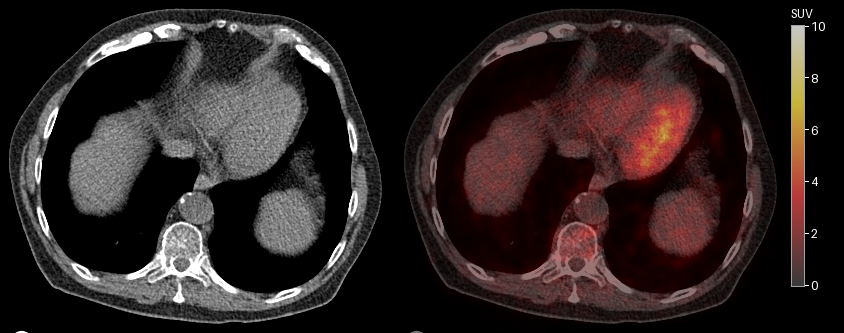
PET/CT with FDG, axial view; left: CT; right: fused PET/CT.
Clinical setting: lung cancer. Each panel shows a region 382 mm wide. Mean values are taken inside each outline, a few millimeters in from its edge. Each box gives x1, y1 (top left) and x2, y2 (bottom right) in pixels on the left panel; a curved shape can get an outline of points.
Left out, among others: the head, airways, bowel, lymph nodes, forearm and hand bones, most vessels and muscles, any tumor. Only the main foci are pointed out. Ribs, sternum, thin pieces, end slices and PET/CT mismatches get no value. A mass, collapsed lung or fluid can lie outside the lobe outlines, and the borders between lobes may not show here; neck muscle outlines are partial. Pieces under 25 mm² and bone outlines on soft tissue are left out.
Lower chest and upper abdomen.
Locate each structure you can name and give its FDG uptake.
[{"structure": "liver", "location": "x1=69 y1=102 x2=157 y2=215", "uptake": "mean SUV 1.3"}, {"structure": "lower lobe of the left lung", "location": "outline 329,103 339,103 350,146 350,199 339,241 325,264 300,284 266,292 231,284 215,267 209,247 209,237 215,228 212,189 220,183 263,176 288,153 288,158 260,189 246,232 253,247 267,259 293,262 307,256 328,232 331,207 328,185 317,155 320,129 315,128 294,146 309,111", "uptake": "mean SUV 0.5"}, {"structure": "lower lobe of the right lung", "location": "x1=41 y1=91 x2=197 y2=272", "uptake": "mean SUV 0.4"}, {"structure": "middle lobe of the right lung", "location": "x1=67 y1=43 x2=179 y2=98", "uptake": "mean SUV 0.2"}, {"structure": "upper lobe of the left lung", "location": "x1=298 y1=62 x2=339 y2=108", "uptake": "mean SUV 0.2"}, {"structure": "spleen", "location": "x1=254 y1=189 x2=316 y2=253", "uptake": "mean SUV 1.5"}, {"structure": "heart muscle", "location": "x1=226 y1=86 x2=300 y2=175", "uptake": "mean SUV 3.3"}, {"structure": "left ventricle", "location": "x1=271 y1=99 x2=288 y2=124"}, {"structure": "right ventricle", "location": "x1=198 y1=71 x2=277 y2=136", "uptake": "mean SUV 1.2"}, {"structure": "aorta", "location": "x1=178 y1=191 x2=213 y2=222", "uptake": "mean SUV 1.0"}, {"structure": "IVC", "location": "x1=163 y1=139 x2=194 y2=158", "uptake": "mean SUV 1.2"}, {"structure": "left paraspinal muscles", "location": "x1=184 y1=282 x2=240 y2=309", "uptake": "mean SUV 0.8"}, {"structure": "right paraspinal muscles", "location": "x1=120 y1=279 x2=174 y2=299", "uptake": "mean SUV 0.9"}, {"structure": "vertebrae (parts of two levels)", "location": "x1=147 y1=222 x2=210 y2=285 and x1=174 y1=285 x2=183 y2=301", "uptake": "mean SUV 1.9"}, {"structure": "right ribs", "location": "x1=87 y1=42 x2=117 y2=64 and x1=44 y1=106 x2=57 y2=136 and x1=35 y1=156 x2=40 y2=181 and x1=37 y1=206 x2=48 y2=235 and x1=126 y1=255 x2=160 y2=278 and x1=70 y1=262 x2=97 y2=279"}, {"structure": "left ribs", "location": "x1=348 y1=120 x2=356 y2=150 and x1=349 y1=191 x2=356 y2=215 and x1=329 y1=240 x2=345 y2=265 and x1=202 y1=257 x2=237 y2=293 and x1=266 y1=286 x2=300 y2=302"}]